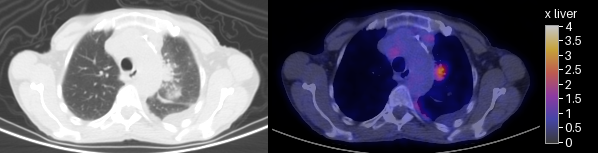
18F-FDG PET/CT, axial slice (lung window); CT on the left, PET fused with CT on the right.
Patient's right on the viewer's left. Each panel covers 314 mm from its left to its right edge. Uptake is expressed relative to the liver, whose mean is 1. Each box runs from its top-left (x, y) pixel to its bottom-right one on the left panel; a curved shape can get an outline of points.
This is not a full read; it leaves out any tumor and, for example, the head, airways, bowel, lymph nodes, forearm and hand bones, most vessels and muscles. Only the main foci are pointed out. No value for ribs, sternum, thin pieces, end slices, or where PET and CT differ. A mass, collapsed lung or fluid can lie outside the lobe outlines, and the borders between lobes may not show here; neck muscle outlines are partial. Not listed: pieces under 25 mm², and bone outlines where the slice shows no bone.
Chest.
[{"structure": "left lower lobe", "location": "(147, 97) to (188, 119)"}, {"structure": "left upper lobe", "location": "(152, 33) to (199, 107)", "uptake": "mean uptake 0.4 times the liver's"}, {"structure": "right upper lobe", "location": "(62, 29) to (122, 119)", "uptake": "mean uptake 0.3 times the liver's"}, {"structure": "aorta", "location": "(126, 31) to (163, 95)", "uptake": "mean uptake 0.8 times the liver's"}, {"structure": "left deep back muscles", "location": "(131, 121) to (151, 134)"}, {"structure": "right deep back muscles", "location": "(103, 123) to (123, 134)"}, {"structure": "left scapula", "location": "outline (223, 88) (233, 90) (225, 97) (221, 107) (213, 116) (210, 124) (212, 133) (204, 136) (201, 129) (190, 129) (177, 137) (185, 126) (197, 126) (209, 118) (218, 106)"}, {"structure": "right scapula", "location": "outline (32, 83) (43, 86) (43, 101) (47, 109) (65, 128) (78, 132) (78, 137) (70, 132) (62, 135) (55, 133) (59, 129) (59, 125) (44, 108) (39, 92) (31, 87)"}, {"structure": "sternum", "location": "(111, 12) to (159, 29)"}, {"structure": "vertebrae (parts of two levels)", "location": "(117, 86) to (140, 108) and (106, 106) to (123, 125) and (130, 114) to (138, 118) and (122, 116) to (140, 128)"}, {"structure": "right ribs", "location": "(65, 49) to (71, 66) and (58, 87) to (61, 97) and (60, 103) to (67, 111) and (91, 104) to (116, 126) and (72, 118) to (81, 124)"}, {"structure": "left ribs", "location": "(200, 67) to (204, 86) and (195, 100) to (203, 111) and (139, 106) to (152, 123) and (182, 119) to (191, 126) and (163, 123) to (177, 131)"}]
Focal uptake in the chest, left of the midline, next to the left upper lobe and the aorta, at (165, 64) to (174, 80): peak uptake 2.8 times the liver's mean.